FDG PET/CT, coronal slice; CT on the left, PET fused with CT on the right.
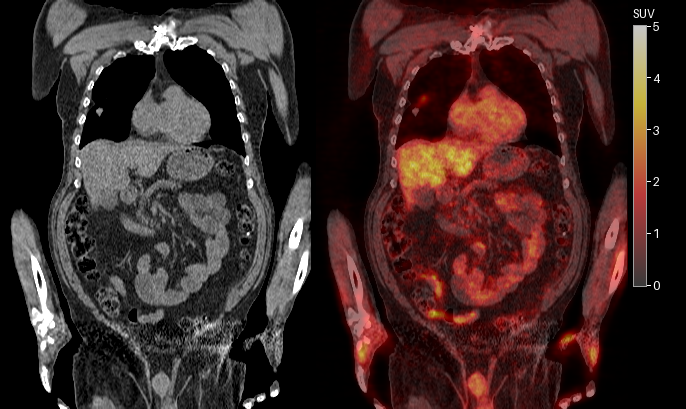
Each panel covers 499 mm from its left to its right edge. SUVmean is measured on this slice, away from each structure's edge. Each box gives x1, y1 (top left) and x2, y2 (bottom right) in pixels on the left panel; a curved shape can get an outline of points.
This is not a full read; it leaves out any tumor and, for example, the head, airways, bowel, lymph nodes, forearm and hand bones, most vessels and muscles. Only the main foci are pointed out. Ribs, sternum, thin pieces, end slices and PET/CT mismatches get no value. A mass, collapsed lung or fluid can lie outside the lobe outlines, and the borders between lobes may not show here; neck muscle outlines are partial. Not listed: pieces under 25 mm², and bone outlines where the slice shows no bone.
The plane lies in the middle of the trunk.
[{"structure": "gallbladder", "location": "x1=98 y1=188 x2=116 y2=207", "uptake": "mean SUV 0.8"}, {"structure": "liver", "location": "x1=80 y1=141 x2=179 y2=203", "uptake": "mean SUV 2.7"}, {"structure": "lower lobe of the left lung", "location": "x1=214 y1=139 x2=243 y2=155 and x1=199 y1=143 x2=210 y2=147"}, {"structure": "lower lobe of the right lung", "location": "x1=80 y1=120 x2=126 y2=147", "uptake": "mean SUV 0.6"}, {"structure": "middle lobe of the right lung", "location": "x1=87 y1=92 x2=142 y2=134", "uptake": "mean SUV 0.5"}, {"structure": "upper lobe of the left lung", "location": "x1=164 y1=47 x2=239 y2=140", "uptake": "mean SUV 0.4"}, {"structure": "upper lobe of the right lung", "location": "x1=93 y1=56 x2=154 y2=93", "uptake": "mean SUV 0.5"}, {"structure": "pancreas", "location": "outline 160,178 165,180 170,178 175,182 180,182 181,187 159,187 154,189 148,202 143,206 143,213 153,221 152,224 149,222 146,224 141,222 138,217 139,193", "uptake": "mean SUV 1.1"}, {"structure": "stomach with its contents", "location": "x1=166 y1=146 x2=213 y2=179", "uptake": "mean SUV 1.1"}, {"structure": "heart muscle", "location": "x1=169 y1=99 x2=212 y2=142", "uptake": "mean SUV 2.0"}, {"structure": "right atrium", "location": "x1=131 y1=92 x2=154 y2=136", "uptake": "mean SUV 1.9"}, {"structure": "left ventricle", "location": "x1=178 y1=105 x2=207 y2=138", "uptake": "mean SUV 2.1"}, {"structure": "right ventricle", "location": "x1=155 y1=88 x2=187 y2=136", "uptake": "mean SUV 2.1"}, {"structure": "portal or splenic vein", "location": "x1=129 y1=165 x2=134 y2=168"}, {"structure": "pulmonary artery", "location": "x1=169 y1=86 x2=179 y2=89"}, {"structure": "sternum", "location": "x1=144 y1=23 x2=176 y2=53"}, {"structure": "right ribs", "location": "x1=115 y1=53 x2=125 y2=57 and x1=96 y1=66 x2=102 y2=74 and x1=88 y1=81 x2=93 y2=89 and x1=83 y1=98 x2=88 y2=106 and x1=80 y1=114 x2=84 y2=123 and x1=75 y1=135 x2=79 y2=143 and x1=76 y1=158 x2=79 y2=166 and x1=75 y1=180 x2=76 y2=187"}, {"structure": "left ribs", "location": "x1=183 y1=38 x2=196 y2=46 and x1=207 y1=51 x2=213 y2=55 and x1=222 y1=64 x2=227 y2=72 and x1=230 y1=81 x2=234 y2=89 and x1=235 y1=96 x2=238 y2=104 and x1=237 y1=113 x2=243 y2=121 and x1=243 y1=133 x2=246 y2=142 and x1=244 y1=156 x2=248 y2=164 and x1=247 y1=178 x2=252 y2=187"}]